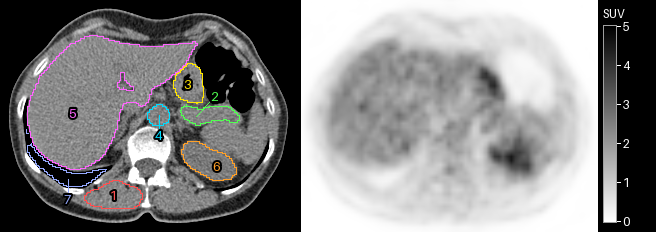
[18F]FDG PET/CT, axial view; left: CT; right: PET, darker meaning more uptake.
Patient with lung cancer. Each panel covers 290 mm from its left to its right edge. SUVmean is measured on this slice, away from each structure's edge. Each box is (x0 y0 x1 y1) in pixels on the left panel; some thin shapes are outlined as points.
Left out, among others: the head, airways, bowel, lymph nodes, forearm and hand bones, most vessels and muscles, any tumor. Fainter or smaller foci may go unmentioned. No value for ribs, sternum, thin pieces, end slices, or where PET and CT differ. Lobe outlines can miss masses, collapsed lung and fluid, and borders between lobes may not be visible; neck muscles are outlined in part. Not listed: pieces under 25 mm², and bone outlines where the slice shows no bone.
Level of the lung bases and upper abdomen.
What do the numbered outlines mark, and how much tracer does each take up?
1: right deep back muscles, SUVmean 0.8
2: pancreas, SUVmean 1.9, similar to the liver
3: stomach, SUVmean 3.1, above the liver
4: aorta, SUVmean 1.7, below the liver
5: liver, SUVmean 2.1
6: left kidney, SUVmean 3.1, above the liver
7: right lower lobe
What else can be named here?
Left adrenal gland: (176 120 192 131)
Right adrenal gland: (115 113 131 140)
Spleen: (203 106 266 163); SUVmean 1.8, similar to the liver
Inferior vena cava: (123 103 140 112)
Left deep back muscles: (155 178 212 211); SUVmean 0.8
Vertebrae (parts of two levels): (127 127 169 186) and (132 175 143 183) and (149 175 160 185) and (143 198 149 206); SUVmean 1.9
Right ribs: (35 58 48 74) and (18 96 26 115) and (26 153 38 171) and (63 187 82 192)
Left ribs: (255 69 263 83) and (267 98 272 112) and (264 138 274 160) and (223 184 242 192)
Increased uptake in or close to the left kidney lies at (206 154 213 163); peak SUV 4.5 in this picture.